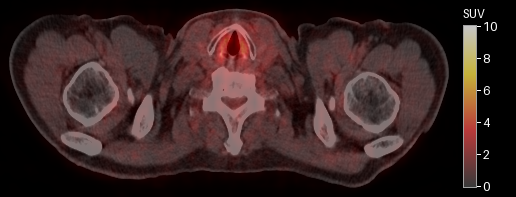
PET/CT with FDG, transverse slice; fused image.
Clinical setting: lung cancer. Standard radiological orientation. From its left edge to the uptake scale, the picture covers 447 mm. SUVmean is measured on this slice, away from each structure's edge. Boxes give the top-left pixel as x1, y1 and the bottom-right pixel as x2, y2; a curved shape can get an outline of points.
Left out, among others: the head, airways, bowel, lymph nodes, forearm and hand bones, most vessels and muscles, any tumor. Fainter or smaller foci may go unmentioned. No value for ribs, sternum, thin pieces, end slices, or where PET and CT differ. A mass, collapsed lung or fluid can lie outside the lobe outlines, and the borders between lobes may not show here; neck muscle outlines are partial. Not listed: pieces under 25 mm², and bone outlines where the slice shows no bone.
The slice passes through the lower neck.
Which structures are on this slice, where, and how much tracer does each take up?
Left paraspinal muscles (part), x1=242 y1=116 x2=272 y2=145, mean SUV 1.0. Right paraspinal muscles (part), x1=193 y1=114 x2=224 y2=145, mean SUV 1.0. Left clavicle x1=315 y1=100 x2=338 y2=146: mean SUV 1.0. Right clavicle x1=129 y1=97 x2=152 y2=138: mean SUV 0.8. Left humerus, x1=343 y1=71 x2=398 y2=133, mean SUV 0.4. Right humerus x1=63 y1=61 x2=118 y2=126: mean SUV 0.5. Left scapula, x1=365 y1=135 x2=402 y2=156 and x1=330 y1=100 x2=333 y2=107, mean SUV 0.5. Right scapula x1=61 y1=131 x2=100 y2=154 and x1=128 y1=91 x2=132 y2=100: mean SUV 0.5. Cervical vertebrae (parts of two levels) x1=212 y1=67 x2=253 y2=81 and outline 212,78 226,89 240,89 254,78 257,95 277,92 276,98 263,101 263,109 243,119 239,132 242,144 236,154 224,146 229,132 223,116 217,111 203,109 203,99 189,95 192,89 210,93 214,89: mean SUV 1.1.
A focus of increased uptake lies in the lower neck, near the midline, in front of the spine, at x1=237 y1=36 x2=247 y2=58; SUV up to 4.6 here. A focus of increased uptake lies in the lower neck, near the midline, in front of the spine, at x1=219 y1=34 x2=231 y2=61; SUV up to 4.3 here.